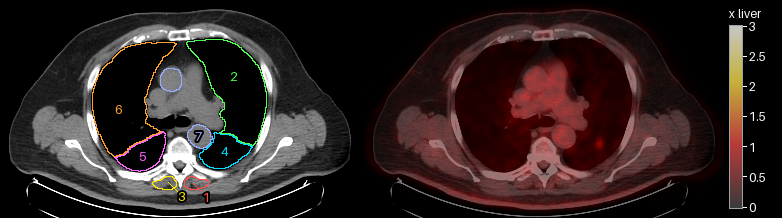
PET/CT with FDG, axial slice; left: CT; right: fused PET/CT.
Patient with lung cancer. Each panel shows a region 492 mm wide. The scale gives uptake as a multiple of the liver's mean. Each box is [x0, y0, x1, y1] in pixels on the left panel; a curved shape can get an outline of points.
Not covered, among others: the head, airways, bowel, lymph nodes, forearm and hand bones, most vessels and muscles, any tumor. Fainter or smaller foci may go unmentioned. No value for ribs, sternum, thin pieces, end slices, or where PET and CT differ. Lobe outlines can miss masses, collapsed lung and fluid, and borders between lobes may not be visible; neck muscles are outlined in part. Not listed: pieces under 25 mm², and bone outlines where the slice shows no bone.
Chest.
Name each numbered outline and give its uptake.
1: left deep back muscles, mean uptake 0.5 times the liver's
2: left upper lobe, mean uptake 0.3 times the liver's
3: right deep back muscles, mean uptake 0.4 times the liver's
4: left lower lobe, mean uptake 0.4 times the liver's
5: right lower lobe, mean uptake 0.4 times the liver's
6: right upper lobe, mean uptake 0.3 times the liver's
7: aorta, mean uptake 0.8 times the liver's
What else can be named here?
Pulmonary artery: outline 191,67 199,70 198,93 216,115 219,123 215,127 209,127 199,121 187,107 157,114 157,111 180,91 185,74; mean uptake 0.8 times the liver's
Left scapula: outline 284,137 289,137 291,143 281,146 268,161 252,170 247,180 242,181 251,169 260,165 272,156 279,142
Right scapula: outline 67,140 77,141 84,155 94,164 104,168 114,180 110,180 109,176 102,168 90,163 77,147 68,146 65,142
Sternum: [168, 30, 190, 40]
Vertebrae (parts of two levels): [168, 137, 191, 161] and [168, 165, 176, 172] and [183, 165, 192, 172] and [168, 171, 190, 185] and [194, 173, 204, 179] and [154, 175, 163, 180]
Right ribs: [121, 39, 134, 47] and [88, 67, 98, 90] and [87, 113, 97, 143] and outline 163,161 167,163 166,167 147,180 127,178 119,172 143,173 154,169
Left ribs: [261, 63, 271, 92] and outline 267,117 269,118 268,128 264,139 256,152 256,145 and outline 193,155 195,161 200,166 215,172 227,173 223,176 211,177 199,171 191,163